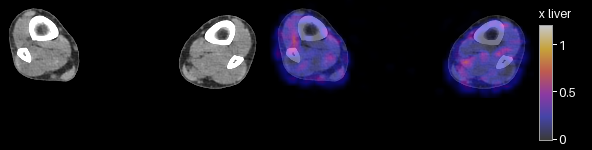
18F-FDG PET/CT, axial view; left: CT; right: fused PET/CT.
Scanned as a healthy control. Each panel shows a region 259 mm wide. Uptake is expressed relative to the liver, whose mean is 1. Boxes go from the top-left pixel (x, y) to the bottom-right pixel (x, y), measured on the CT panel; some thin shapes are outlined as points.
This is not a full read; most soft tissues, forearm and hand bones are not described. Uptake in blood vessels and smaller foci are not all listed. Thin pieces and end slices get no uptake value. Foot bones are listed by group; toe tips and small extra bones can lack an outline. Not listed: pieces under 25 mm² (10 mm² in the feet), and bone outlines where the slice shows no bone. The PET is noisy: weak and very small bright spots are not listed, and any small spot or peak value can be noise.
The slice passes through the lower legs.
The left fibula is at (227, 55) to (242, 68). Right fibula at (17, 47) to (30, 62). Left tibia, (205, 20) to (235, 44), mean uptake 0.1 times the liver's. Right tibia (29, 15) to (58, 40): mean uptake 0.1 times the liver's.